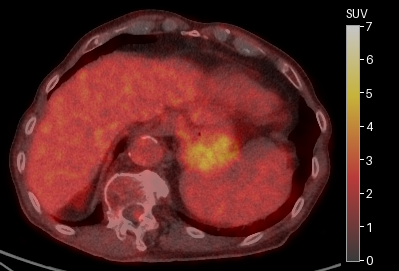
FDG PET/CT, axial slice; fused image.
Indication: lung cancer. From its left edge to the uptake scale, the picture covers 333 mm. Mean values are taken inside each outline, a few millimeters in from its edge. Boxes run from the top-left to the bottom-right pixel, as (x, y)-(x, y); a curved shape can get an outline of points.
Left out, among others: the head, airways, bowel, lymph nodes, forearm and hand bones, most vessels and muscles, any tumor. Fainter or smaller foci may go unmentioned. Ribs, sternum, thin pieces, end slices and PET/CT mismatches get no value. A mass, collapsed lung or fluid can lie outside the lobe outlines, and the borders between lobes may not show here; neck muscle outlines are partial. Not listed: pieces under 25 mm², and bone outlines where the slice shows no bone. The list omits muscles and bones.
Level of the lung bases and upper abdomen.
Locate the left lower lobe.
Outline (298, 150) (311, 155) (311, 171) (303, 182) (302, 192) (282, 218) (246, 235) (206, 231) (245, 229) (276, 213) (292, 195) (293, 175) (303, 163) and (186, 219)-(200, 228).
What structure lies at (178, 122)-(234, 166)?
Stomach, SUVmean 3.4, above the liver.
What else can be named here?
Right middle lobe: outline (121, 36) (151, 36) (152, 40) (127, 41) (115, 44) (109, 51) (99, 52) (95, 57) (84, 55)
Left upper lobe: (290, 102)-(319, 154)
Inferior vena cava: (127, 118)-(137, 121)
Spleen: (180, 139)-(289, 224); SUVmean 2.1, below the liver
Right ventricle: (204, 70)-(264, 104); SUVmean 1.7, below the liver
Myocardium: (243, 91)-(279, 121); SUVmean 1.8, below the liver
Aorta: (129, 136)-(163, 166); SUVmean 2.1, below the liver
Right lower lobe: (61, 56)-(92, 80) and (84, 205)-(102, 223)
Liver: (27, 52)-(225, 212); SUVmean 2.5